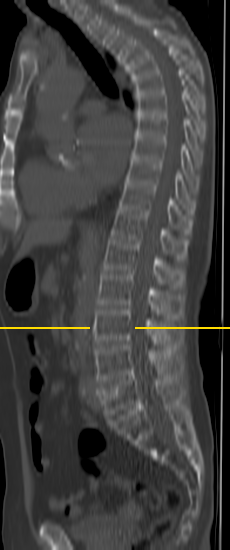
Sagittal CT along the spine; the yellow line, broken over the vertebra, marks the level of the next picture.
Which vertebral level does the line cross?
The slice is at L3.
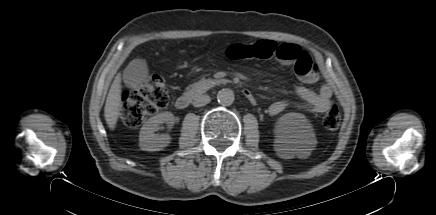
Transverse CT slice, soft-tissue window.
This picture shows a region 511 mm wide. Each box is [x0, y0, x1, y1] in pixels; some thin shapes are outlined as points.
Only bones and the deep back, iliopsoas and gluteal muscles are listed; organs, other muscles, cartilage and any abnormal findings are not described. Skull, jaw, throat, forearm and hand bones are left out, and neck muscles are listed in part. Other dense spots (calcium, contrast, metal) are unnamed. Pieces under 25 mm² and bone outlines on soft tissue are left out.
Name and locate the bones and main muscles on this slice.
L3 at outline 217,108 230,111 238,119 238,144 247,153 236,151 225,156 220,163 216,184 215,155 206,154 203,150 179,154 200,145 203,139 202,120 208,112 and [250, 154, 259, 158]. Right rib 12: [127, 160, 133, 164]. The left humerus is at [383, 128, 421, 166]. The right humerus is at [21, 130, 55, 167]. Left paraspinal muscles at [223, 158, 271, 193]. Right paraspinal muscles: [164, 158, 213, 189]. Left psoas muscle: [243, 115, 257, 147]. Right psoas muscle: [180, 115, 197, 145].